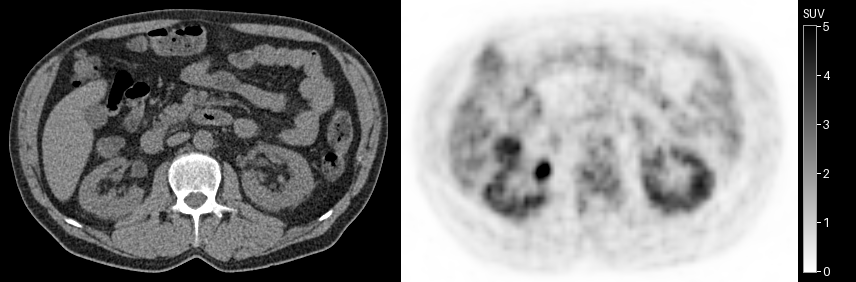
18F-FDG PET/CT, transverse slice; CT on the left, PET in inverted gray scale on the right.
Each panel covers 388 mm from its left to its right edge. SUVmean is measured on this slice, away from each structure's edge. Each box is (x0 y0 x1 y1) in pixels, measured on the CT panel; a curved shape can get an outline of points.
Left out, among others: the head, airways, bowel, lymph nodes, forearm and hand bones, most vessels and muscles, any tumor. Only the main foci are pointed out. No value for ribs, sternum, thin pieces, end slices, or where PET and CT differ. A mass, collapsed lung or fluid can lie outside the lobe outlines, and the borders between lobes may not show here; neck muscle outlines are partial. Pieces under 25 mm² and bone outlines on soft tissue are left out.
Abdomen.
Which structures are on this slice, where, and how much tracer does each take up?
On this slice:
- Gallbladder: (83 104 106 128); SUVmean 1.1
- Left kidney: (242 145 313 209); SUVmean 3.4
- Right kidney: (79 158 143 215); SUVmean 3.2
- Liver: (42 79 106 200); SUVmean 1.9
- Pancreas: (160 104 190 126); SUVmean 0.9
- Aorta: (193 130 212 149); SUVmean 2.0
- Inferior vena cava: (167 133 187 146)
- Left deep back muscles: (202 212 278 257); SUVmean 0.7
- Right deep back muscles: (117 215 192 255); SUVmean 0.8
- Left psoas: (222 165 239 200); SUVmean 0.7
- Right psoas: (150 167 169 204); SUVmean 0.9
- Vertebra: (168 155 227 234); SUVmean 2.3
- Right rib: (65 219 79 226)
- Left rib: (321 210 332 218)
Increased uptake in or close to the left kidney lies at (253 193 259 199) and (293 177 302 193); highest among them: peak SUV 4.6 in this picture. On PET there is increased uptake at (134 162 148 179), in or next to the right kidney (peak above SUV 5, the top of the scale).
Further areas of uptake in the abdomen or pelvis: (101 140 117 153); peak SUV 4.6 in this picture.